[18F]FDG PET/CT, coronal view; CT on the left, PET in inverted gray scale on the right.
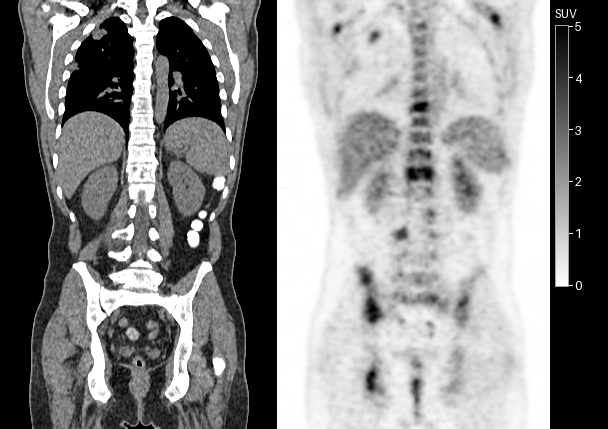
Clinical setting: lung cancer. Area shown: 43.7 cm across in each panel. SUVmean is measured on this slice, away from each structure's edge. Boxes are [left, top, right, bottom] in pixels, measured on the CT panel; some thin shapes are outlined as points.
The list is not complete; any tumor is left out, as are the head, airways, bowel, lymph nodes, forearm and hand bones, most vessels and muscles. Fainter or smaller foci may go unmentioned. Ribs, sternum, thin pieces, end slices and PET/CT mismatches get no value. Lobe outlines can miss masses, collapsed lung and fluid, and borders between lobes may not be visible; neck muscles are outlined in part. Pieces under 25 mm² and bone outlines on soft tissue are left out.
The plane lies in the back part of the trunk.
Structures:
- Left kidney: [168, 161, 204, 214]; SUVmean 2.3
- Right kidney: [81, 165, 117, 218]; SUVmean 1.9
- Liver: [58, 112, 123, 198]; SUVmean 2.2
- Left lower lobe: [164, 73, 224, 132] and [168, 75, 173, 87]; SUVmean 0.8
- Right lower lobe: [62, 64, 132, 134]; SUVmean 0.8
- Left upper lobe: [156, 17, 214, 76]; SUVmean 0.6
- Right upper lobe: [72, 17, 133, 76]; SUVmean 0.7
- Spleen: [165, 118, 228, 173]; SUVmean 2.0
- Aorta: [154, 56, 168, 123]; SUVmean 1.6
- Pulmonary artery: [176, 75, 181, 83]
- Left gluteus maximus: [207, 386, 222, 428] and [223, 326, 234, 359]; SUVmean 0.6
- Right gluteus maximus: [43, 311, 72, 428]; SUVmean 0.6
- Left gluteus medius: [195, 272, 228, 351]; SUVmean 0.7
- Right gluteus medius: [60, 270, 83, 325]; SUVmean 0.6
- Left psoas: [158, 189, 172, 244]; SUVmean 0.8
- Left iliacus: [177, 272, 193, 289]; SUVmean 1.2
- Right psoas: [115, 195, 123, 226]
- Right iliacus: [90, 268, 95, 274]
- Left ilium and ischium: outline 201,262 209,262 210,269 198,283 190,303 191,346 185,362 185,370 188,377 187,387 182,396 171,402 165,392 168,386 171,385 174,376 174,354 180,338 180,324 172,316 172,313 176,306 176,298 177,300 179,296 188,292 193,286; SUVmean 1.7
- Right ilium and ischium: outline 75,262 84,262 88,273 97,283 97,301 104,313 104,317 98,322 94,330 103,354 103,381 109,392 109,396 104,402 93,398 88,385 88,375 93,368 93,354 91,353 93,333 87,323 88,300 86,288 81,275 73,267; SUVmean 2.6 away from the foci
- Sacrum: [99, 287, 175, 314]; SUVmean 2.0
- Left clavicle: [189, 0, 199, 6]
- Right clavicle: [61, 0, 87, 16]; SUVmean 0.9
- Left femur: [213, 356, 224, 374]
- Right humerus: [42, 2, 49, 12]
- Left scapula: outline 215,0 228,7 228,10 224,13 224,29 228,44 237,60 238,95 236,102 233,102 232,98 232,92 235,87 235,73 230,63 224,32 220,25 203,18 199,12 199,4 209,7
- Right scapula: outline 55,13 64,13 66,17 78,13 79,20 74,27 54,41 51,52 50,80 47,88 47,100 53,111 51,119 46,111 45,88 52,46 51,19 and [48, 0, 59, 3]; SUVmean 2.2
- Vertebrae (parts of 18 levels): [127, 0, 137, 3] and [147, 0, 151, 1] and [117, 0, 135, 12] and [146, 0, 165, 10] and [128, 11, 154, 31] and [135, 32, 153, 44] and [136, 45, 151, 57] and [135, 58, 151, 70] and [134, 71, 151, 83] and [133, 84, 150, 96] and [132, 99, 151, 111] and [130, 114, 153, 126] and [128, 129, 153, 143] and [127, 146, 156, 162] and [126, 165, 155, 181] and [129, 184, 153, 199] and [127, 204, 135, 216] and [149, 206, 154, 216] and [112, 223, 133, 239] and [149, 229, 158, 239] and [108, 245, 130, 259] and [148, 249, 160, 259] and [131, 260, 150, 267] and [110, 270, 162, 289]; SUVmean 2.4 away from the foci
- Right ribs: [121, 13, 129, 21] and [83, 24, 93, 33] and [129, 28, 132, 35] and [72, 41, 79, 50] and [65, 54, 71, 65] and [63, 71, 69, 80] and [58, 88, 64, 96] and [58, 103, 64, 115] and [56, 126, 59, 138] and [53, 154, 56, 166] and [57, 187, 61, 198] and [70, 212, 73, 220]
- Left ribs: [155, 11, 170, 20] and [185, 21, 198, 29] and [155, 28, 156, 33] and [202, 39, 210, 48] and [211, 56, 217, 65] and [216, 73, 223, 81] and [219, 90, 224, 98] and [221, 105, 226, 117] and [225, 129, 231, 140] and [230, 155, 233, 168] and [223, 187, 226, 198] and [210, 214, 213, 218]
A focus of increased uptake lies in the spine, at [136, 103, 151, 111]; peak above SUV 5, the top of the scale. A focus of increased uptake lies in the spine, at [130, 167, 154, 179]; peak above SUV 5, the top of the scale. Focal uptake in the right ilium, at [90, 300, 101, 321]: peak above SUV 5, the top of the scale. Focal uptake in the left scapula, at [214, 15, 220, 21]: peak SUV 4.9 in this picture. A focus of increased uptake lies in the right ilium, at [87, 275, 90, 282]; peak SUV 4.4 in this picture. Focal uptake in the chest, right of the midline, at [94, 32, 100, 38]: peak SUV 3.8 in this picture.
There is increased uptake outside the named organs at [137, 380, 139, 387] (peak SUV 4.3 in this picture).